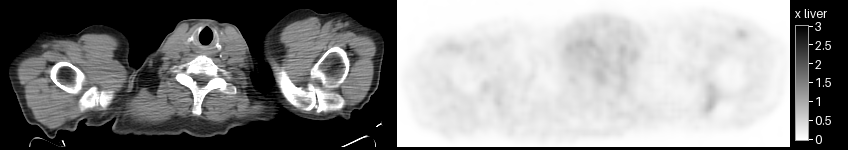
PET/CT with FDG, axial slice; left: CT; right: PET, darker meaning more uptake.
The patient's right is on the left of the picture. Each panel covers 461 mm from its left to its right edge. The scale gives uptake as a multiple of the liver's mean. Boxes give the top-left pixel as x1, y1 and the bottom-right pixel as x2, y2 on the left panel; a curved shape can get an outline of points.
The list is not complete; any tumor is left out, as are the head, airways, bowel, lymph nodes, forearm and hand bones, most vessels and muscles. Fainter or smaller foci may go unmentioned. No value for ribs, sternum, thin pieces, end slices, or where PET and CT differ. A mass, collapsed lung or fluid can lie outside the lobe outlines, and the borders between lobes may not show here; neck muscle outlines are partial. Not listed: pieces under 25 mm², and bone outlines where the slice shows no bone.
Level of the lower cervical spine.
[{"structure": "left deep back muscles (part)", "location": "x1=204 y1=93 x2=229 y2=115", "uptake": "mean uptake 0.4 times the liver's"}, {"structure": "right deep back muscles (part)", "location": "x1=168 y1=86 x2=190 y2=109", "uptake": "mean uptake 0.3 times the liver's"}, {"structure": "left clavicle", "location": "x1=281 y1=73 x2=315 y2=109", "uptake": "mean uptake 0.3 times the liver's"}, {"structure": "right clavicle", "location": "x1=100 y1=93 x2=108 y2=104"}, {"structure": "left humerus", "location": "x1=312 y1=47 x2=348 y2=89", "uptake": "mean uptake 0.1 times the liver's"}, {"structure": "right humerus", "location": "x1=51 y1=62 x2=83 y2=93", "uptake": "mean uptake 0.2 times the liver's"}, {"structure": "left scapula", "location": "x1=313 y1=84 x2=342 y2=110", "uptake": "mean uptake 0.4 times the liver's"}, {"structure": "right scapula", "location": "x1=80 y1=88 x2=98 y2=107"}, {"structure": "vertebrae (parts of two levels)", "location": "outline 197,57 206,57 218,69 225,69 229,73 227,76 222,71 213,74 188,72 185,66 180,69 199,88 211,81 220,85 204,95 198,114 192,111 194,96 191,89 182,84 176,78 177,73 170,69 and x1=212 y1=79 x2=235 y2=93", "uptake": "mean uptake 0.6 times the liver's"}]